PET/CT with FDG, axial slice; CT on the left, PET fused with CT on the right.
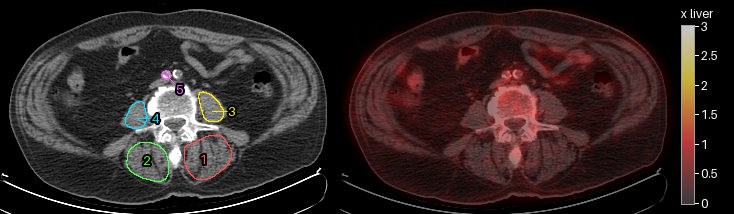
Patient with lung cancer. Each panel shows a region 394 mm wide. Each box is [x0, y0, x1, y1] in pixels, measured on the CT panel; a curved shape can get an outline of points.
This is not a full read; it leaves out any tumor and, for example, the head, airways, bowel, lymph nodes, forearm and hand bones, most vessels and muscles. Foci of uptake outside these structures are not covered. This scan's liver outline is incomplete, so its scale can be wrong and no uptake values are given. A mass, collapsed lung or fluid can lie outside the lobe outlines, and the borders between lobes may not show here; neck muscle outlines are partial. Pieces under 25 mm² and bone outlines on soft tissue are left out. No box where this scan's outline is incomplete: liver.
Abdominal level.
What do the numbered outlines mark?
1: left deep back muscles
2: right deep back muscles
3: left psoas
4: right psoas
5: right common iliac artery
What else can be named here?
Left common iliac artery: [173, 70, 181, 78]
Vertebrae (parts of two levels): [136, 86, 217, 141] and [181, 132, 190, 140] and [162, 134, 170, 142] and [169, 147, 180, 164]